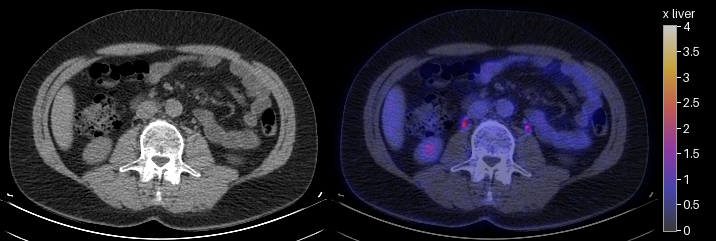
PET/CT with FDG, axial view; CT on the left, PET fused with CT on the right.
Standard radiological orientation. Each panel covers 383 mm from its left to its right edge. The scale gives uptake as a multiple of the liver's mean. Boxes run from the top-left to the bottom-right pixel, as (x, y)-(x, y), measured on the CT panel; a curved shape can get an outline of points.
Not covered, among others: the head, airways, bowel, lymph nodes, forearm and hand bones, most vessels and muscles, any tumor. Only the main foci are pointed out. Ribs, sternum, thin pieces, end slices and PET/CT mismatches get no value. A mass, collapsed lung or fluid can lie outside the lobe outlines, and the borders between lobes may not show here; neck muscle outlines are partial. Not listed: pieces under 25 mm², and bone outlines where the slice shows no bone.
The slice passes through the abdomen.
Left kidney: (231, 157)-(235, 161). The right kidney is at (82, 137)-(111, 164), mean uptake 1.1 times the liver's. Liver, (50, 85)-(74, 150), here 0.7 times the whole liver's mean. Aorta (164, 98)-(183, 116): mean uptake 0.7 times the liver's. Inferior vena cava, (136, 101)-(157, 118), mean uptake 0.8 times the liver's. The left deep back muscles are at (165, 176)-(222, 211), mean uptake 0.2 times the liver's. Right deep back muscles, (94, 173)-(153, 208), mean uptake 0.2 times the liver's. Left psoas (186, 130)-(210, 166): mean uptake 0.3 times the liver's. The right psoas is at (112, 129)-(136, 163), mean uptake 0.2 times the liver's. Vertebrae (parts of two levels), (120, 121)-(199, 182) and (148, 171)-(155, 178) and (165, 171)-(172, 180), mean uptake 0.7 times the liver's.